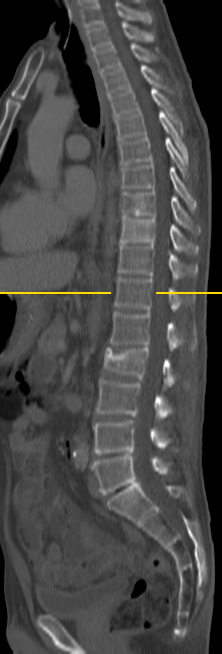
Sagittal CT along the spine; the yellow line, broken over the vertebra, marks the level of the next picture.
The line crosses the T12 vertebral body.
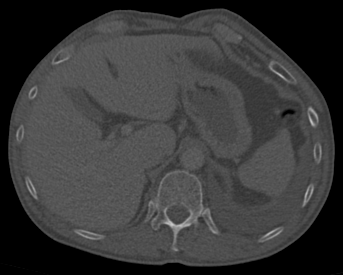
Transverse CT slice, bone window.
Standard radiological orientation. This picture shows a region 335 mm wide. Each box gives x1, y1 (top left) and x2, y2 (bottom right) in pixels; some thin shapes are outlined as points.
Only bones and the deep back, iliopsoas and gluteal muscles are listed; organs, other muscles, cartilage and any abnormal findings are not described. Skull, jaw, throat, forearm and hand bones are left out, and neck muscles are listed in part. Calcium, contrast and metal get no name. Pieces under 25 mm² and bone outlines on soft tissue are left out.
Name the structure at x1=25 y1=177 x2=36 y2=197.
Right 10th rib.
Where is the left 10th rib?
At x1=303 y1=183 x2=313 y2=205.
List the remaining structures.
Right 7th rib: x1=52 y1=51 x2=66 y2=64
Right 9th rib: x1=17 y1=125 x2=24 y2=140
Right 12th rib: x1=147 y1=201 x2=154 y2=218
Left 8th rib: x1=308 y1=106 x2=318 y2=125
Left 9th rib: x1=314 y1=143 x2=321 y2=162
Right 8th rib: x1=29 y1=86 x2=37 y2=97
T12 vertebra: x1=151 y1=171 x2=202 y2=250
Right 11th rib: x1=74 y1=229 x2=102 y2=239
Right deep back muscles: x1=115 y1=228 x2=170 y2=251
Left 12th rib: x1=203 y1=209 x2=219 y2=233
Left 11th rib: x1=258 y1=226 x2=282 y2=241
Left 7th rib: x1=268 y1=61 x2=294 y2=82
Left deep back muscles: x1=180 y1=231 x2=237 y2=257